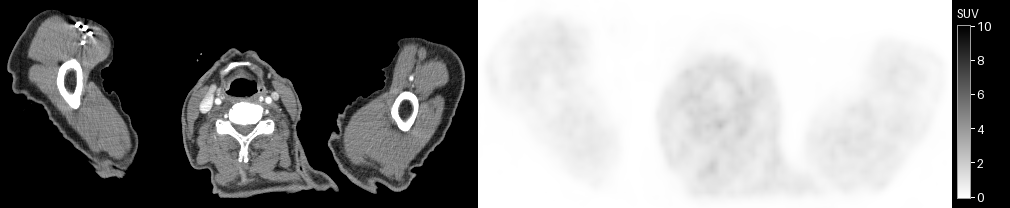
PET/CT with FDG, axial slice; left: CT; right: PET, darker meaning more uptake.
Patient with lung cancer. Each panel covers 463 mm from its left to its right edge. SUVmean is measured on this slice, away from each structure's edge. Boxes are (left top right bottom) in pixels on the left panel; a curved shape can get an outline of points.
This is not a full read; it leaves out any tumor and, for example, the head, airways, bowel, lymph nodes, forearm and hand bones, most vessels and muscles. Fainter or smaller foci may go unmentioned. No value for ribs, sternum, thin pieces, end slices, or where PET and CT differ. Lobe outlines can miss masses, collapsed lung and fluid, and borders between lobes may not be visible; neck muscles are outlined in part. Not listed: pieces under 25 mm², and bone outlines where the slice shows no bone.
The slice passes through the middle of the neck.
Left humerus, (391 92 417 131), SUVmean 0.7. The right humerus is at (57 59 82 109), SUVmean 0.6. Cervical vertebrae (parts of two levels) at (232 102 259 117) and (229 107 262 123) and outline 218,119 228,122 243,136 268,119 273,121 273,130 268,134 260,132 255,135 247,145 247,161 244,158 240,161 242,145 233,135 218,132 215,124.